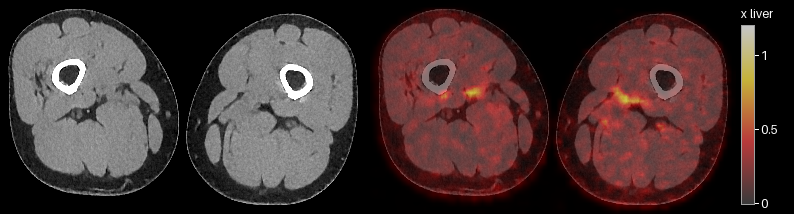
[18F]FDG PET/CT, axial view; left: CT; right: fused PET/CT.
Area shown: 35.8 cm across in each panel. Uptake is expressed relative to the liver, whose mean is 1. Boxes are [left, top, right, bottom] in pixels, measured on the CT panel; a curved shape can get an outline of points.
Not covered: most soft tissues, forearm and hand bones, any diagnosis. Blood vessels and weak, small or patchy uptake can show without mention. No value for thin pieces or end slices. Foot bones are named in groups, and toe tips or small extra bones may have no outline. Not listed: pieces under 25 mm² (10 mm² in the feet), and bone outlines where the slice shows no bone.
Thigh level.
[{"structure": "left femur", "location": "[279, 62, 313, 98]", "uptake": "mean uptake 0.1 times the liver's"}, {"structure": "right femur", "location": "[52, 57, 86, 93]", "uptake": "mean uptake 0.1 times the liver's"}]